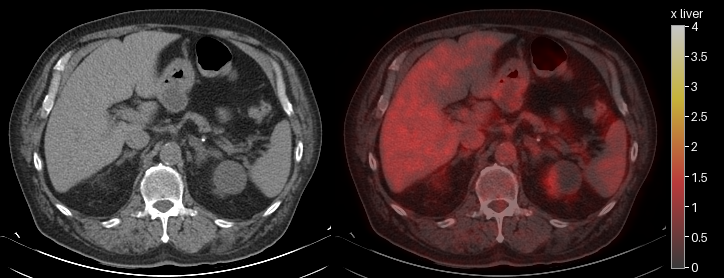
[18F]FDG PET/CT, transverse slice; left: CT; right: fused PET/CT.
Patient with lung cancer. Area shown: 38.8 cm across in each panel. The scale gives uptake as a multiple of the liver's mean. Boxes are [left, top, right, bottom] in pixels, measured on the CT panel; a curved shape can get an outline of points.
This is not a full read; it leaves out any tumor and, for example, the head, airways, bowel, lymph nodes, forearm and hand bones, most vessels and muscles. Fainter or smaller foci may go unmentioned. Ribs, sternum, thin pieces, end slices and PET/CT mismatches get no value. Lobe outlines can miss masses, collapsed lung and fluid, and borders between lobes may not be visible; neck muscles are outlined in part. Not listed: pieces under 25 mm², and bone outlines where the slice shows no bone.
The slice passes through the abdomen.
[{"structure": "left adrenal", "location": "[189, 138, 217, 164]"}, {"structure": "right adrenal", "location": "[117, 151, 135, 164]"}, {"structure": "left kidney", "location": "[213, 161, 243, 193]"}, {"structure": "liver", "location": "[44, 32, 179, 192] and [139, 102, 156, 118]", "uptake": "mean uptake on this slice 1.0 times the whole liver's mean"}, {"structure": "pancreas", "location": "[186, 112, 210, 131]"}, {"structure": "spleen", "location": "[250, 120, 290, 197]", "uptake": "about 0.7 x liver"}, {"structure": "stomach with its contents", "location": "[158, 59, 193, 111] and [217, 108, 229, 120]", "uptake": "about 0.8 x liver"}, {"structure": "aorta", "location": "[159, 142, 180, 164]", "uptake": "about 0.9 x liver"}, {"structure": "IVC", "location": "[126, 130, 150, 148]", "uptake": "about 0.9 x liver"}, {"structure": "portal or splenic vein", "location": "[117, 107, 146, 122] and [216, 140, 237, 152]"}, {"structure": "left paraspinal muscles", "location": "[170, 216, 232, 250]", "uptake": "about 0.3 x liver"}, {"structure": "right paraspinal muscles", "location": "[87, 221, 160, 250]", "uptake": "about 0.4 x liver"}, {"structure": "vertebra", "location": "outline 159,165 178,174 182,184 180,203 185,209 195,212 192,215 169,215 165,225 166,241 162,240 164,227 159,216 152,218 149,214 135,215 146,208 141,190 145,174", "uptake": "about 0.6 x liver"}, {"structure": "right ribs", "location": "[34, 153, 40, 169] and [56, 204, 70, 215] and [102, 219, 118, 226]"}, {"structure": "left ribs", "location": "[296, 142, 302, 160] and [264, 202, 280, 215] and [215, 220, 232, 226]"}]